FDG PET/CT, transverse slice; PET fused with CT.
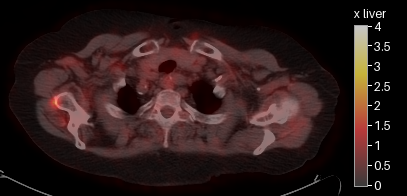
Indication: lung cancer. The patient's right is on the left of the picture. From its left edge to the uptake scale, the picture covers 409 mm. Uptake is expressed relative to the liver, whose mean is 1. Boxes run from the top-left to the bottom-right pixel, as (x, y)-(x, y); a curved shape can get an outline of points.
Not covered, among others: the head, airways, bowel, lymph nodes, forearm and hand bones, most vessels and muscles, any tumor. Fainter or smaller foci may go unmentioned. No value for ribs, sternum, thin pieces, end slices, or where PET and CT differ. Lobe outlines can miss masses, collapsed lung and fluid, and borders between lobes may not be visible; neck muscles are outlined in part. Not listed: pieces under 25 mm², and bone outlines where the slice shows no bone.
Lower neck and top of the chest.
Structures:
- Left upper lobe: (194, 86)-(217, 112)
- Right upper lobe: (120, 88)-(135, 110)
- Left thyroid lobe: (171, 49)-(194, 67)
- Right thyroid lobe: (149, 50)-(170, 68)
- Left deep back muscles: (171, 123)-(194, 143)
- Right deep back muscles: (138, 121)-(161, 142)
- Left clavicle: (192, 42)-(221, 59)
- Right clavicle: (132, 42)-(157, 55)
- Left humerus: (276, 97)-(299, 120)
- Left scapula: outline (274, 103) (285, 121) (269, 126) (274, 140) (261, 152) (255, 153) (263, 140) (264, 131) (262, 126) (251, 122) (251, 119)
- Right scapula: (54, 92)-(88, 148)
- Vertebrae (parts of two levels): (157, 89)-(179, 105) and outline (157, 103) (163, 105) (159, 112) (165, 119) (174, 114) (172, 105) (178, 105) (192, 120) (189, 123) (183, 120) (172, 122) (168, 126) (164, 148) (162, 125) (155, 119) (143, 118)
- Right ribs: (114, 79)-(124, 90) and (141, 98)-(154, 111) and (100, 99)-(122, 117)
- Left ribs: (213, 80)-(223, 97) and outline (181, 100) (204, 115) (219, 115) (229, 110) (232, 114) (221, 122) (201, 122) (193, 119) (181, 105)